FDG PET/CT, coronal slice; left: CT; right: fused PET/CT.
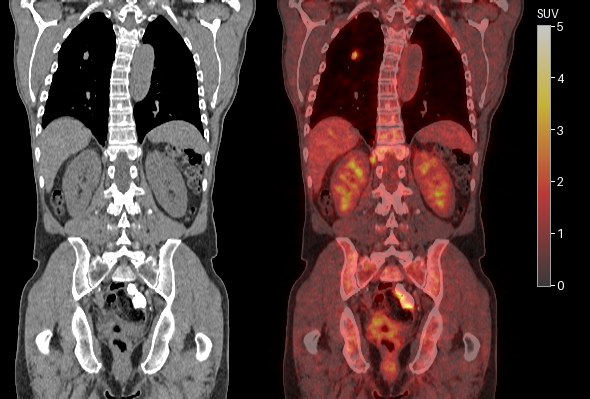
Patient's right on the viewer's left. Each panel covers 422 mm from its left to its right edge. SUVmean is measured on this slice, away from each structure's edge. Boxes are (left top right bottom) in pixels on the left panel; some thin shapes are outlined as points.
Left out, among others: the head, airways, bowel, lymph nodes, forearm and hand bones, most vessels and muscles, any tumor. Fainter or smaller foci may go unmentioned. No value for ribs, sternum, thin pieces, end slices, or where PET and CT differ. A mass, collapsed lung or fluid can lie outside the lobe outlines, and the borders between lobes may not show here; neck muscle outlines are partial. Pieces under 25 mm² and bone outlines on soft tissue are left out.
The plane lies in the back part of the trunk.
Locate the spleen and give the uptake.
At (148 122 203 153); SUVmean about 1.3.
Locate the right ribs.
At (80 2 98 18) and (104 11 109 16) and (113 24 118 33) and (64 30 70 36) and (54 43 60 51) and (51 62 56 72) and (45 75 51 83) and (40 92 47 100) and (38 107 43 117) and (37 124 40 134) and (35 148 39 160) and (40 176 43 186).
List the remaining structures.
Right hip bone: (72 307 100 372); SUVmean about 1.5
Right upper lobe: (52 13 114 81); SUVmean about 0.4
Right lower lobe: (42 56 113 145); SUVmean about 0.5
Left scapula: outline 215,19 218,19 219,21 219,23 217,26 217,29 215,32 215,35 214,36 214,46 215,47 215,50 216,51 216,53 218,56 218,59 219,60 219,65 220,66 220,74 219,75 219,80 218,81 218,85 217,86 217,91 216,92 216,95 215,96 215,102 214,103 214,106 211,106 211,101 213,98 213,94 215,93 215,90 218,85 218,79 219,78 219,66 218,65 218,60 217,59 216,52 214,48 214,41 213,40 213,34 212,32 210,31 209,28 207,27 206,25 202,25 200,21 206,21 207,22 211,22 212,21 214,21 and (223 0 239 10); SUVmean about 0.9
Left femur: (195 332 211 361); SUVmean about 0.5
Right gluteus medius: (37 242 74 323); SUVmean about 0.8
Left clavicle: (194 0 199 1)
Left lower lobe: (134 54 203 141); SUVmean about 0.4
Right deep back muscles: (91 214 116 252) and (113 0 123 6); SUVmean about 0.7
Aorta: (130 45 153 100); SUVmean about 1.0
Right kidney: (62 150 100 214); SUVmean about 2.0
Right gluteus maximus: (30 350 59 398) and (28 285 39 332); SUVmean about 0.7
Left gluteus maximus: (199 290 219 334) and (185 369 207 398); SUVmean about 0.7
Left kidney: (145 152 186 216); SUVmean about 1.8
Right scapula: outline 21,0 33,0 32,6 42,21 56,21 54,25 45,26 39,36 36,46 34,47 34,53 31,60 29,73 29,87 34,96 34,100 32,100 29,91 29,66 30,58 38,35 38,26 30,9 27,6 21,6; SUVmean about 0.9
Right femur: (35 330 50 353)
Left gluteus medius: (174 245 207 327); SUVmean about 0.8
Left ribs: (164 7 174 20) and (148 15 151 20) and (138 28 143 36) and (184 37 190 48) and (193 54 198 65) and (196 71 201 81) and (198 86 203 95) and (199 99 204 110) and (201 114 206 125) and (204 129 207 139) and (138 148 139 154) and (205 154 208 164) and (202 178 205 188)
Left ilium and ischium: outline 169,238 179,240 170,257 173,275 173,295 172,301 168,305 168,312 172,317 172,332 168,339 168,353 164,361 158,370 148,374 143,372 141,363 145,361 151,349 155,326 162,311 168,304 167,300 158,291 155,291 155,287 159,282 159,249; SUVmean about 1.6
Sacrum: (131 257 158 287) and (88 257 115 287) and (112 268 134 280); SUVmean about 1.7
Liver: (40 118 90 190); SUVmean about 1.6
Vertebrae (parts of 17 levels): (126 0 135 5) and (109 0 111 3) and (149 2 153 6) and (121 4 139 14) and (112 9 125 21) and (135 13 145 21) and (118 28 137 42) and (115 41 134 57) and (112 54 130 70) and (110 69 127 81) and (110 82 128 95) and (109 96 131 110) and (109 111 133 125) and (109 127 135 143) and (107 146 136 160) and (108 167 113 177) and (130 167 136 177) and (103 182 144 214) and (107 202 111 213) and (135 202 139 213) and (118 214 128 228) and (117 230 129 243) and (106 245 140 259); SUVmean about 1.5
Left upper lobe: (143 17 193 65); SUVmean about 0.4
Right ilium: (68 236 90 299); SUVmean about 1.8
Left deep back muscles: (130 214 158 244) and (138 0 147 6); SUVmean about 0.7
A focus of increased uptake lies in the right lung field, in or next to the right upper lobe, at (85 52 89 57); peak SUV 3.2 in this picture.